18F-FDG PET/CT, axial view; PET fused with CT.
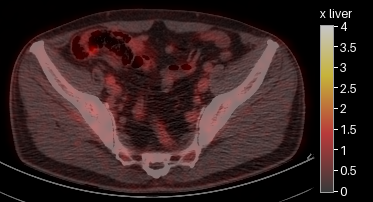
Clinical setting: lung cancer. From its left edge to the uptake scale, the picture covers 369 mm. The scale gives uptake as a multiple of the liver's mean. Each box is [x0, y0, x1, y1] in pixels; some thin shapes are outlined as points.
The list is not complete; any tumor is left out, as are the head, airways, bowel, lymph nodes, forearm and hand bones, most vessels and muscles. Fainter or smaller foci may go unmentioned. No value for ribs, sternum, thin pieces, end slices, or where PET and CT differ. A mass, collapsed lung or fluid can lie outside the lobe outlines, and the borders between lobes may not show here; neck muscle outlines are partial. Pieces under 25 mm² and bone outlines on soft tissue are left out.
Pelvis.
Left iliac artery: [203, 62, 210, 70]. The right iliac artery is at [106, 77, 114, 85]. Left iliac vein at [197, 79, 207, 92]. The right iliac vein is at [108, 84, 119, 94]. The left gluteus maximus is at [196, 124, 282, 175], about 0.2 x liver. Right gluteus maximus [30, 121, 121, 176]: about 0.3 x liver. Left gluteus medius, outline 286,65 294,75 293,90 286,110 260,125 230,132 244,112 276,87, about 0.3 x liver. The right gluteus medius is at outline 23,72 28,74 53,103 86,126 87,134 74,134 53,123 32,120 24,105 19,84, about 0.3 x liver. Left gluteus minimus, outline 276,53 281,56 282,64 274,85 258,100 242,107 243,102 264,80, about 0.3 x liver. The right gluteus minimus is at outline 30,60 36,63 41,73 74,107 76,113 69,111 41,88 32,77, about 0.4 x liver. The left iliopsoas muscle is at [207, 45, 264, 94], about 0.3 x liver. Right iliopsoas muscle, [52, 57, 103, 94], about 0.3 x liver. Left iliac bone, outline 269,40 275,42 277,47 260,84 232,111 210,141 201,145 200,124 205,109 215,97 235,89 247,78 264,55, about 0.5 x liver. The right iliac bone is at outline 40,41 46,56 63,78 80,91 96,97 103,105 110,119 111,145 102,141 80,111 51,84 36,56 30,51 31,46, about 0.6 x liver. Sacrum, outline 196,135 200,149 191,167 177,164 171,166 165,174 154,177 139,163 145,153 169,154 169,160 174,163 181,157 179,153 192,144 and outline 114,126 119,143 129,152 134,163 124,165 113,152 115,144, about 0.5 x liver.